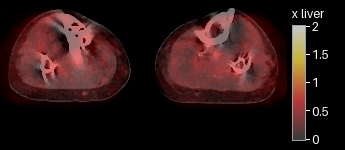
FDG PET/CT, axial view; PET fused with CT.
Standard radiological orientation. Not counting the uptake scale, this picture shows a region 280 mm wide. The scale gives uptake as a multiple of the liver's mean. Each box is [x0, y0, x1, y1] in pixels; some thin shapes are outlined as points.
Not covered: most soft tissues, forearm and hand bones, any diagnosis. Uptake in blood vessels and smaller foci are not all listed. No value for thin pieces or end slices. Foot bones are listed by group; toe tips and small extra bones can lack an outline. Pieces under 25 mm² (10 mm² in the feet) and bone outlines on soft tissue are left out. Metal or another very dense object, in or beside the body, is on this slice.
Lower legs.
On this slice:
- Left fibula: [229, 55, 251, 76]; about 0.5 x liver
- Right fibula: [40, 55, 55, 79]; about 0.5 x liver
- Left tibia: [196, 9, 233, 45]; about 0.3 x liver
- Right tibia: [59, 14, 90, 56]; about 0.4 x liver